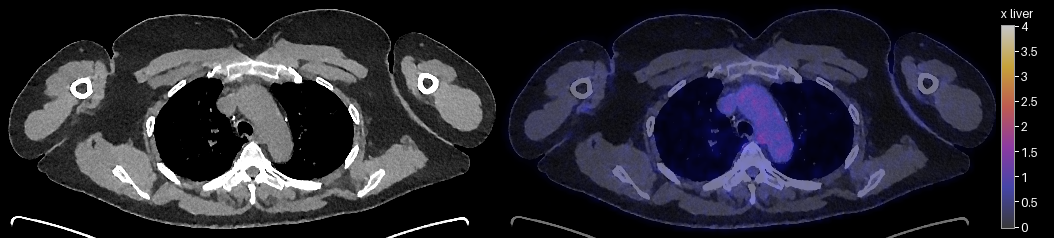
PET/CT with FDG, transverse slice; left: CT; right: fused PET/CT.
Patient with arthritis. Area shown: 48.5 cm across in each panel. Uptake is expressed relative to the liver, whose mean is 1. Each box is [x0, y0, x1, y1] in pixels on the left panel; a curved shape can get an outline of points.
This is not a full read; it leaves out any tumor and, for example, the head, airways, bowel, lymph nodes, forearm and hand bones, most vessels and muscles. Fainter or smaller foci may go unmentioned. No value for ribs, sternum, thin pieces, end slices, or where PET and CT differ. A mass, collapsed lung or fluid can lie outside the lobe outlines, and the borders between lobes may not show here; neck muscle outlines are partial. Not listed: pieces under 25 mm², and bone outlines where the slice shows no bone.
The slice passes through the chest.
| Structure | Location | Uptake |
|---|---|---|
| left lower lobe | [277, 130, 353, 180] | mean uptake 0.2 times the liver's |
| right lower lobe | [177, 173, 210, 180] | - |
| left upper lobe | [271, 79, 353, 164] | mean uptake 0.2 times the liver's |
| right upper lobe | [154, 76, 245, 178] | mean uptake 0.2 times the liver's |
| aorta | [239, 86, 293, 163] | mean uptake 0.9 times the liver's |
| left deep back muscles | [258, 185, 289, 204] | mean uptake 0.3 times the liver's |
| right deep back muscles | [218, 185, 247, 204] | mean uptake 0.4 times the liver's |
| left humerus | [418, 72, 439, 94] | mean uptake 0.2 times the liver's |
| right humerus | [70, 78, 92, 98] | mean uptake 0.2 times the liver's |
| left scapula | [359, 170, 384, 195] | - |
| right scapula | outline 117,165 123,167 130,180 146,193 147,198 140,197 129,183 122,183 113,174 113,170 | - |
| sternum | [226, 60, 279, 77] | - |
| vertebrae (parts of two levels) | [238, 143, 266, 167] and [224, 167, 249, 189] and [256, 167, 283, 189] and [248, 185, 254, 203] | mean uptake 0.5 times the liver's |
| right ribs | [208, 68, 215, 76] and [168, 80, 184, 95] and [147, 116, 154, 135] and [158, 162, 180, 183] and outline 236,162 238,163 237,171 220,186 212,189 200,188 230,171 | - |
| left ribs | [291, 68, 301, 82] and [316, 77, 332, 89] and [349, 103, 358, 122] and [345, 145, 358, 167] and outline 268,162 273,169 287,177 317,182 320,187 301,189 285,185 268,172 266,168 | - |